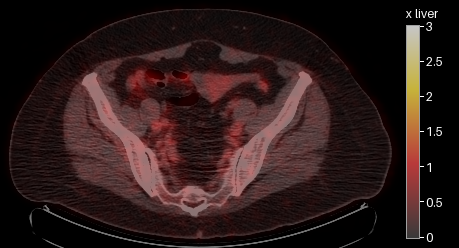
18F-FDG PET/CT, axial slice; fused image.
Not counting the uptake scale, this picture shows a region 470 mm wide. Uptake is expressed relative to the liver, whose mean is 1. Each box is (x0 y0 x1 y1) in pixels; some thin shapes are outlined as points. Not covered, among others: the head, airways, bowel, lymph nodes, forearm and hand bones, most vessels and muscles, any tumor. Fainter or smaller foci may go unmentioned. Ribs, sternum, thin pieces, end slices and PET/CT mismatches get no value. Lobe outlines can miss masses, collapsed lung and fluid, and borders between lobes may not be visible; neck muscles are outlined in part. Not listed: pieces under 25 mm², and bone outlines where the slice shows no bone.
Pelvis.
Left iliac artery: (228 101 233 108). Right external iliac artery at (161 119 167 125). The left iliac vein is at (230 123 241 135). The right iliac vein is at (152 122 160 132). Left gluteus maximus outline 309,156 319,159 319,165 311,175 274,190 254,202 239,204 267,175: mean uptake 0.2 times the liver's. Right gluteus maximus, outline 76,159 96,162 121,175 143,191 157,208 141,206 80,176 73,167, mean uptake 0.3 times the liver's. Left gluteus medius outline 317,94 322,96 327,110 322,142 279,164 266,167 268,158 282,140 303,123 307,109: mean uptake 0.2 times the liver's. The right gluteus medius is at (64 101 128 170), mean uptake 0.3 times the liver's. The left gluteus minimus is at outline 309,86 315,95 302,119 293,129 278,137 278,133 291,120 301,95, mean uptake 0.3 times the liver's. Right gluteus minimus at outline 82,92 90,99 102,122 117,137 120,147 92,125 81,98. Left iliopsoas (232 78 296 134): mean uptake 0.3 times the liver's. Right iliopsoas, (107 92 159 134), mean uptake 0.3 times the liver's. Left ilium, outline 301,72 309,76 310,82 301,94 291,119 268,143 255,176 235,195 237,165 242,149 279,115 292,95, mean uptake 0.4 times the liver's. The right ilium is at outline 92,73 95,74 95,80 113,114 145,149 150,170 151,194 137,181 122,140 101,120 94,100 82,84 83,79, mean uptake 0.5 times the liver's. Sacrum, outline 147,149 154,155 162,184 169,193 176,194 192,186 210,195 222,187 230,160 239,150 233,179 235,191 220,206 209,202 209,205 195,215 178,205 164,203 151,188 152,170, mean uptake 0.4 times the liver's.